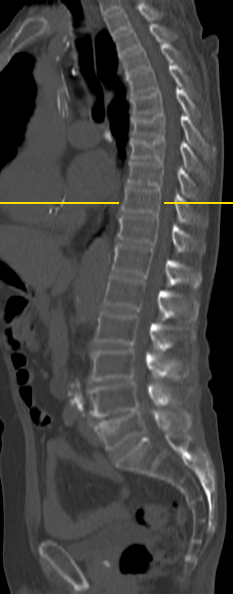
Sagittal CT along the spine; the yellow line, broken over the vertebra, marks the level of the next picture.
The line crosses the T10 vertebral body.
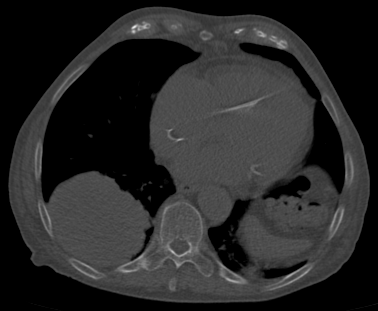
CT, axial slice, bone window.
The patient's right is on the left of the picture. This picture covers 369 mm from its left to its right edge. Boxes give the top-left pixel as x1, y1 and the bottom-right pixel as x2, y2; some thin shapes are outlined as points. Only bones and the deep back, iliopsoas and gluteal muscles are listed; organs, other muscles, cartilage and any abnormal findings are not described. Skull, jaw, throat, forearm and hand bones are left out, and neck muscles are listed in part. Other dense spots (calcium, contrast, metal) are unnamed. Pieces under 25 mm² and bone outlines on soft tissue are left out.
The part of T9 is at x1=169 y1=278 x2=176 y2=289. T10 vertebra: x1=146 y1=201 x2=212 y2=276. Left 6th rib: x1=323 y1=95 x2=339 y2=125. Left 7th rib: x1=345 y1=152 x2=353 y2=185. The left 8th rib is at x1=327 y1=207 x2=343 y2=240. The left 9th rib is at outline 306,264 311,264 311,268 293,282 277,288 264,289 266,286 282,280 290,273 296,272. Left 10th rib at x1=218 y1=263 x2=245 y2=283. Right 6th rib at x1=52 y1=67 x2=85 y2=103. Right 7th rib at x1=35 y1=143 x2=42 y2=180. Right 8th rib at x1=38 y1=203 x2=52 y2=237. Right 9th rib at x1=70 y1=258 x2=105 y2=279. Right 10th rib: outline 151,246 147,252 143,267 128,272 116,271 118,267 138,258. Left deep back muscles at x1=180 y1=267 x2=228 y2=292. Right deep back muscles at x1=129 y1=264 x2=171 y2=286.